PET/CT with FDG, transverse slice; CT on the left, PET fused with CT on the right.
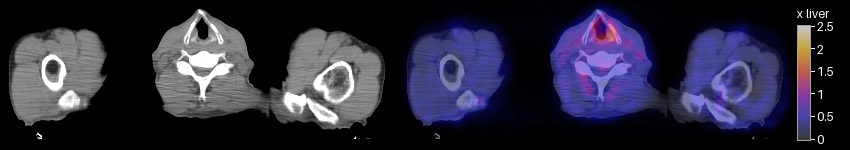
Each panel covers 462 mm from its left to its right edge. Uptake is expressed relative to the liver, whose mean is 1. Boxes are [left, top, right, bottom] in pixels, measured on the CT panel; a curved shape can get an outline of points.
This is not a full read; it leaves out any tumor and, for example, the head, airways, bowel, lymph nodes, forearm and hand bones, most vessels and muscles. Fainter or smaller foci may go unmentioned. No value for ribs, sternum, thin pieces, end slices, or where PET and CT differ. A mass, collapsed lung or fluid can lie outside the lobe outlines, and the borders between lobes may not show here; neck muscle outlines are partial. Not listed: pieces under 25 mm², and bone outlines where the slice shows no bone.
Lower neck.
Anatomy and uptake:
- Left deep back muscles (part): [209, 88, 222, 101]
- Right deep back muscles (part): [177, 85, 189, 99]
- Left clavicle: [285, 94, 307, 110]
- Left humerus: [314, 61, 353, 102]; mean uptake 0.3 times the liver's
- Right humerus: [42, 54, 65, 90]; mean uptake 0.2 times the liver's
- Left scapula: [308, 99, 336, 121]; mean uptake 0.5 times the liver's
- Right scapula: [59, 91, 77, 106]
- Cervical vertebrae (parts of two levels): [180, 51, 224, 66] and [176, 61, 192, 71] and [208, 63, 232, 76] and outline 179,70 187,70 202,78 211,77 218,70 227,71 210,78 205,87 203,99 200,96 201,89 199,83 192,75 182,73
Focal uptake in the lower neck, left of the midline, in front of the spine, at [210, 29, 216, 38]: peak uptake 1.4 times the liver's mean.